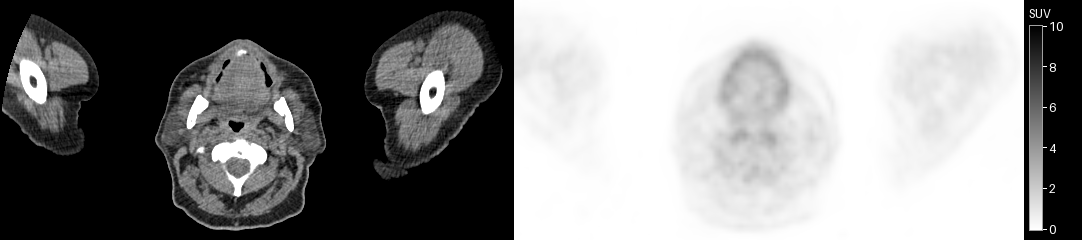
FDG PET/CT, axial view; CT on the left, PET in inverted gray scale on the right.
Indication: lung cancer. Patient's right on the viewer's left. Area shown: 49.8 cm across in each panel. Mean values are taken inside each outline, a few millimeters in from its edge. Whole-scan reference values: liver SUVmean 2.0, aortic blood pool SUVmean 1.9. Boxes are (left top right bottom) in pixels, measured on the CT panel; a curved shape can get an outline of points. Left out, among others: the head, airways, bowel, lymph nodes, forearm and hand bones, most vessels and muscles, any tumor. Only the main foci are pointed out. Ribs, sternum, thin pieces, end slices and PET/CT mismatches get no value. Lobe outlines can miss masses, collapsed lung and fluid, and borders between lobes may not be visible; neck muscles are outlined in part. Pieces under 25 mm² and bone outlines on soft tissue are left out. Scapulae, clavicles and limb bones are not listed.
Level of the upper cervical spine.
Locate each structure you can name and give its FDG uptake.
Cervical vertebrae (parts of two levels): (219 142 257 164) and (212 145 223 159) and (252 145 266 162) and (230 176 246 195); SUVmean 2.0
Increased uptake at the level of the upper neck, over 4 cm in front of the spine, near the midline covers (208 49 274 106) (peak SUV 3.7 in this picture).